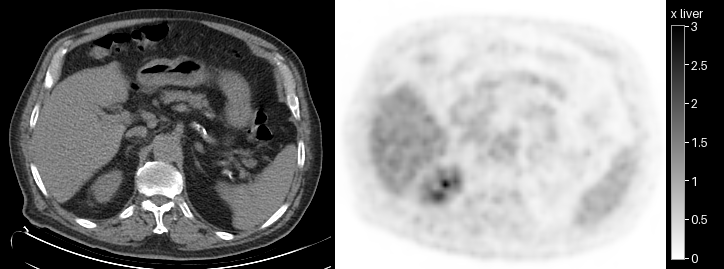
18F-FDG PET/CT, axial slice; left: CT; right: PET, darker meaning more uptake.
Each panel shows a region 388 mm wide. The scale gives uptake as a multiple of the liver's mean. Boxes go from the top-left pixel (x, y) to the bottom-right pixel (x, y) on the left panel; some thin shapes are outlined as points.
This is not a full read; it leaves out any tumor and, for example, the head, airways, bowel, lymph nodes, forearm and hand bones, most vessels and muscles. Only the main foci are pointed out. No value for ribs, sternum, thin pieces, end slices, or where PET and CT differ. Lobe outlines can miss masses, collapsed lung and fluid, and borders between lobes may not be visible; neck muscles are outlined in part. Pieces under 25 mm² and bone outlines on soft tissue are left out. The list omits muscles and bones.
The slice passes through the abdomen.
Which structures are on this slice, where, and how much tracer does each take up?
Anatomy and uptake:
Left adrenal: (193, 155) to (203, 172)
Right kidney: (91, 170) to (122, 202); about 1.8 x liver
Liver: (35, 61) to (127, 202); here 1.0 times the whole liver's mean
Pancreas: (161, 91) to (213, 115); about 0.4 x liver
Spleen: (218, 144) to (296, 228); about 0.7 x liver
Stomach with its contents: (137, 57) to (213, 91) and (216, 70) to (250, 127); about 0.4 x liver
Aorta: (152, 135) to (181, 161); about 0.9 x liver
IVC: (126, 127) to (146, 137)
Portal or splenic vein: (120, 112) to (131, 122) and (228, 156) to (245, 175)
On PET there is increased uptake at (99, 193) to (107, 199) and (107, 180) to (114, 187), in or next to the right kidney (brightest of these: peak above the display maximum of 3 x liver).